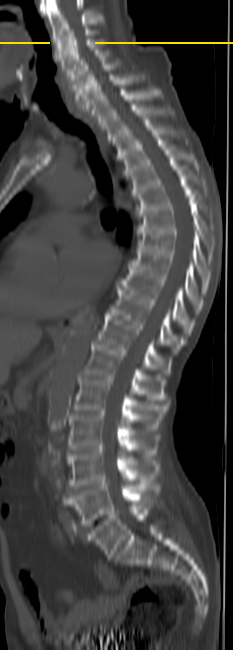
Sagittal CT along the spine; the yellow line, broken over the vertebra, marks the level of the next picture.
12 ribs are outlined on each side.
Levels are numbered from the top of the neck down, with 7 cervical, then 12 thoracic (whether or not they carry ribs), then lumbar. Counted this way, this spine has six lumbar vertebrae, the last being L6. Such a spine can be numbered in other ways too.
The line runs through the body of C3.
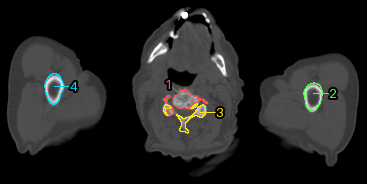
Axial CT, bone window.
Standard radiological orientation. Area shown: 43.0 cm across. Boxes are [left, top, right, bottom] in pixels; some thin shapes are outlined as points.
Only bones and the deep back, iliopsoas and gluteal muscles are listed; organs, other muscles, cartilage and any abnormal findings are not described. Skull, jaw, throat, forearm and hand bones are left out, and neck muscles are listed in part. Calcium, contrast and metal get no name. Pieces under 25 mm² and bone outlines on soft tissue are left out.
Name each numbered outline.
1: C3
2: left humerus
3: C4
4: right humerus